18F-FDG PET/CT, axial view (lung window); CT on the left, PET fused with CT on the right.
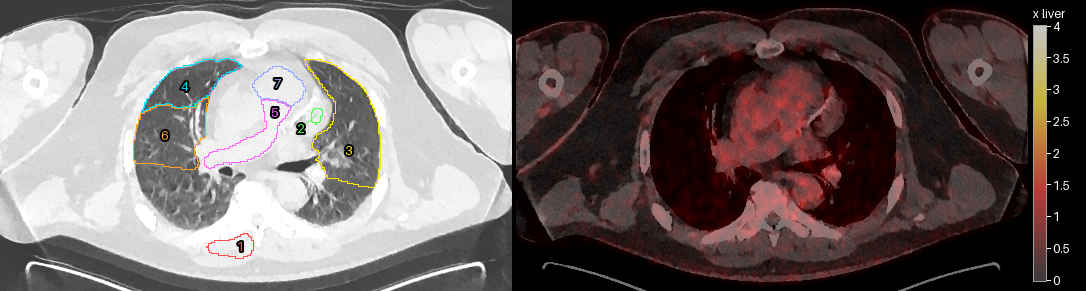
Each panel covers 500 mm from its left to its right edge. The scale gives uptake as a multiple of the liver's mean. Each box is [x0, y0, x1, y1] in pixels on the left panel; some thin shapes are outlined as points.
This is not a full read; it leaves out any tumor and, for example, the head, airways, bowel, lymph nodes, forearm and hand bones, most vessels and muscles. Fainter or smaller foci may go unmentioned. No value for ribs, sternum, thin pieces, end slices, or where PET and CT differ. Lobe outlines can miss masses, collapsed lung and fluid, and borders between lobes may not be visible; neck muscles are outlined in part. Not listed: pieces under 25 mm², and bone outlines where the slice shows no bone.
Thoracic level.
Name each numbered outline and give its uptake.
1: right deep back muscles, mean uptake 0.3 times the liver's
2: myocardium
3: left upper lobe, mean uptake 0.3 times the liver's
4: right upper lobe, mean uptake 0.2 times the liver's
5: pulmonary artery, mean uptake 0.8 times the liver's
6: right middle lobe, mean uptake 0.2 times the liver's
7: right ventricle, mean uptake 0.8 times the liver's
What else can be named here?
Left lower lobe: [296, 179, 372, 226]; mean uptake 0.3 times the liver's
Right lower lobe: [135, 164, 244, 230]; mean uptake 0.3 times the liver's
Aorta: [222, 95, 260, 129] and [278, 176, 307, 206]; mean uptake 0.9 times the liver's
Left deep back muscles: [263, 231, 307, 255]; mean uptake 0.3 times the liver's
Left humerus: [453, 58, 476, 84]; mean uptake 0.2 times the liver's
Right humerus: [21, 68, 46, 97]; mean uptake 0.3 times the liver's
Sternum: [240, 39, 267, 56]
Vertebrae (parts of two levels): [221, 182, 292, 239] and [255, 234, 261, 247]
Right ribs: [124, 134, 133, 176] and outline 232,202 238,208 238,215 216,238 183,243 182,237 219,221 and [138, 205, 156, 230]
Left ribs: [372, 96, 385, 128] and [369, 177, 387, 215] and outline 276,203 300,222 324,230 322,238 298,235 293,228 275,216